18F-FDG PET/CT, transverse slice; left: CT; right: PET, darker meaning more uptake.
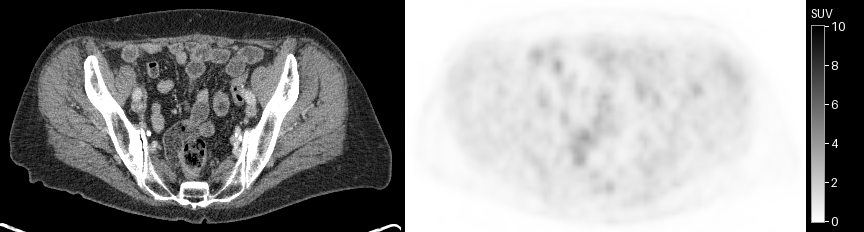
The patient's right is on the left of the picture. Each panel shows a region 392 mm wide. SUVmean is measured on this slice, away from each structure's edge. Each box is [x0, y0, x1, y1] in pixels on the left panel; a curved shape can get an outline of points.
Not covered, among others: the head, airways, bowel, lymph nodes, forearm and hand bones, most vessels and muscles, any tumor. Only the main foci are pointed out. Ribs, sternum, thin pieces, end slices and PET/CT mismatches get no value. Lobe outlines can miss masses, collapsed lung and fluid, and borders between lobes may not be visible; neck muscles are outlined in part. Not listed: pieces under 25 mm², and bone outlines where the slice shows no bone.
The slice passes through the pelvis.
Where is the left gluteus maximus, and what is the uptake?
Outline 332,134 339,134 342,138 342,147 334,156 301,168 273,187 252,196 255,186 286,158; mean SUV 0.8.
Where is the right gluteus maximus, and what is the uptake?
Outline 49,129 99,152 150,195 151,201 140,201 61,159 47,141; mean SUV 0.9.
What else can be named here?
Right iliopsoas muscle: outline 87,43 93,43 115,71 121,68 133,71 133,87 122,102 110,96 97,58 87,50; mean SUV 1.0
Left gluteus medius: [280, 54, 343, 153]; mean SUV 1.2
Left iliopsoas muscle: [251, 42, 293, 101]; mean SUV 1.1
Right iliac vein: [132, 100, 145, 113]
Right gluteus medius: outline 58,55 65,58 66,101 108,137 108,147 58,130 44,114 41,82 47,65; mean SUV 1.1
Right iliac artery: [132, 88, 140, 99]
Right iliac bone: outline 89,55 96,58 109,96 139,134 142,149 139,179 124,164 103,114 87,96 84,62; mean SUV 1.2
Sacrum: outline 143,140 146,159 150,158 157,178 174,195 180,193 181,185 186,182 206,183 211,195 219,192 232,174 245,140 243,190 230,201 212,201 194,207 176,199 157,199 141,182; mean SUV 1.1
Right gluteus minimus: [69, 52, 102, 122]; mean SUV 0.9
Left iliac bone: outline 289,54 296,60 296,101 283,115 268,161 247,187 244,177 249,134 257,127 267,103 277,90; mean SUV 1.4
Left iliac vein: [246, 103, 256, 116]
Left gluteus minimus: [286, 54, 316, 121]; mean SUV 1.1
Left iliac artery: [246, 91, 254, 102]